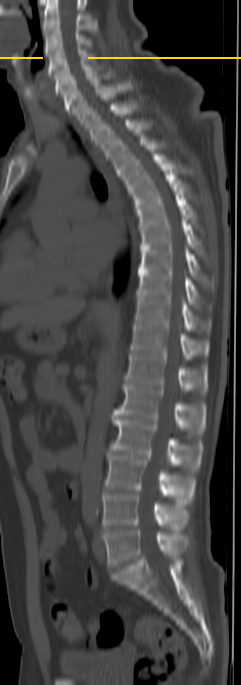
Sagittal CT along the spine; the yellow line, broken over the vertebra, marks the level of the next picture.
Level: C4.
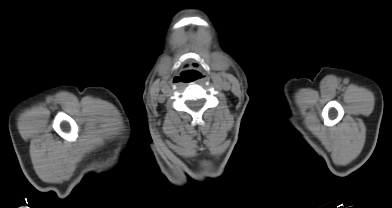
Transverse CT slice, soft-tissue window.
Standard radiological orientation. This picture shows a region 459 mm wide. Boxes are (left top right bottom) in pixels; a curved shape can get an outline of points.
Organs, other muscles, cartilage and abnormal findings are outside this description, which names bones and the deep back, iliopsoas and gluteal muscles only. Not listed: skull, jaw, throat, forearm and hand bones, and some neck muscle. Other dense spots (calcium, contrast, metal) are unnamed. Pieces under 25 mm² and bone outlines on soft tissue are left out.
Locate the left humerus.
At (323 102 343 126).
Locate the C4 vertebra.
At (172 84 217 125).
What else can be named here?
Right humerus: (54 113 77 141)